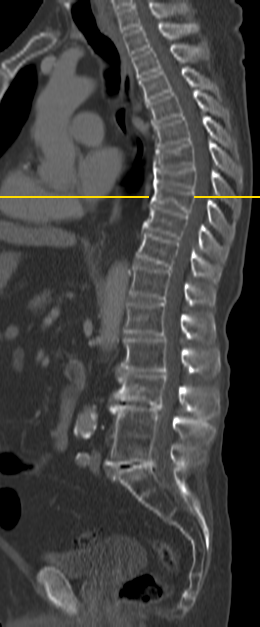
Sagittal CT along the spine; the yellow line, broken over the vertebra, marks the level of the next picture.
Level: T9.
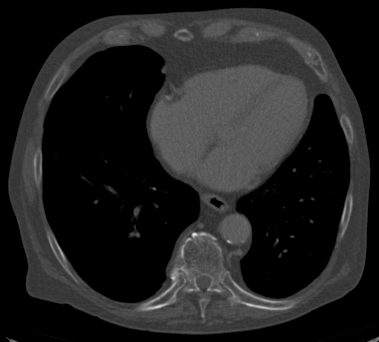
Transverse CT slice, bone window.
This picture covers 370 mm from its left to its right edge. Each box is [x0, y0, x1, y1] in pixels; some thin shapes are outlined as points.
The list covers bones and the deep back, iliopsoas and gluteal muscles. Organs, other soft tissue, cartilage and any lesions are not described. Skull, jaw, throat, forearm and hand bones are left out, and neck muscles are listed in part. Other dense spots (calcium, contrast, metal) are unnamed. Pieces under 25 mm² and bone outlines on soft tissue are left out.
Part of T8 at [199, 297, 209, 316]. The T9 vertebra is at [176, 232, 225, 292]. The left 6th rib is at [313, 58, 326, 81]. Left 7th rib: [341, 116, 352, 142]. The left 8th rib is at [339, 196, 351, 241]. The left 9th rib is at outline 226,274 241,289 256,297 272,302 295,302 291,307 268,309 237,302 222,283. Right 6th rib: [44, 68, 66, 99]. Right 7th rib at [35, 151, 41, 185]. The right 8th rib is at [47, 232, 77, 282]. Right 9th rib at outline 171,272 184,279 174,301 157,308 139,309 139,306 158,297 172,285. The left deep back muscles are at [209, 300, 255, 319]. Right deep back muscles at [159, 300, 195, 318].